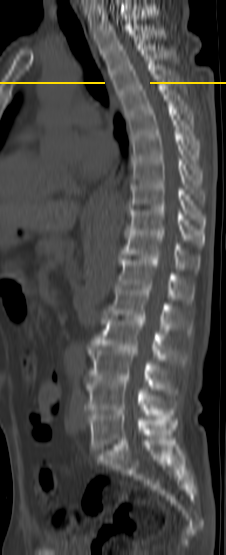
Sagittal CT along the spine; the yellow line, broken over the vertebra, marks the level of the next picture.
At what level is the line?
The line crosses the T4 vertebral body.
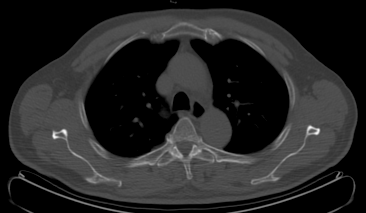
CT, axial slice, bone window.
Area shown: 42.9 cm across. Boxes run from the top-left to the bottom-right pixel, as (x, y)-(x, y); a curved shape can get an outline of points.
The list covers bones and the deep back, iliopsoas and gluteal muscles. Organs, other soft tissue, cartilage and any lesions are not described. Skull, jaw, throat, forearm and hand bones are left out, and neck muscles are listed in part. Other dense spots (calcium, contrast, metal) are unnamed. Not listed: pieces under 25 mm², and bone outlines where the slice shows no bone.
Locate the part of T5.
At (157, 146)-(182, 165) and (189, 145)-(214, 162).
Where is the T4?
At (172, 117)-(197, 141) and (178, 156)-(193, 178).
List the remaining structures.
Left rib 3: (284, 72)-(294, 106)
Right rib 3: (80, 102)-(86, 127)
Left rib 5: outline (199, 138) (205, 140) (210, 146) (227, 153) (248, 157) (251, 161) (250, 163) (219, 161) (198, 142)
Left scapula: outline (308, 125) (318, 128) (318, 134) (309, 135) (304, 145) (279, 165) (275, 171) (278, 178) (252, 183) (252, 179) (267, 175) (287, 155) (302, 145)
Left rib 2: (239, 37)-(263, 54)
Right rib 5: outline (167, 139) (171, 139) (168, 149) (154, 163) (129, 166) (135, 159) (161, 148)
Right rib 2: (106, 36)-(136, 61)
Sternum: (163, 21)-(207, 38)
Right rib 4: (90, 140)-(107, 158)
Right paraspinal muscles: (154, 161)-(183, 182)
Right scapula: outline (61, 129) (67, 131) (67, 140) (74, 152) (87, 160) (100, 174) (118, 179) (121, 183) (119, 185) (114, 181) (87, 180) (92, 174) (89, 165) (70, 151) (64, 139) (52, 137) (54, 130)
Left rib 4: (273, 124)-(290, 149)
Left paraspinal muscles: (192, 160)-(221, 180)